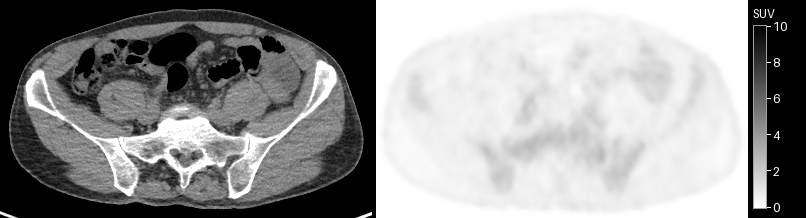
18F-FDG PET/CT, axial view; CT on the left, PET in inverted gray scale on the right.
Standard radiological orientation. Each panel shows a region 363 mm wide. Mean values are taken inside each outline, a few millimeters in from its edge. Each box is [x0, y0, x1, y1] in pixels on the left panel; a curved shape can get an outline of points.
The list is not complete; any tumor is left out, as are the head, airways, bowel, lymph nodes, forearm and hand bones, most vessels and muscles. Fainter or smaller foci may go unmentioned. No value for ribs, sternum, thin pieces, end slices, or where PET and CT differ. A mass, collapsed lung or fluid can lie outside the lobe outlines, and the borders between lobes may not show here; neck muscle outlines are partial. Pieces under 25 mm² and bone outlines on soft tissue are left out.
The slice passes through the pelvis.
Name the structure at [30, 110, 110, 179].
Right gluteus medius, mean SUV 0.6.
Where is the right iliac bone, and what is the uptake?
Outline 37,70 42,71 49,96 61,113 94,136 117,139 137,172 130,194 115,186 109,161 96,143 68,123 29,104 26,84; mean SUV 1.6.
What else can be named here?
Left iliopsoas muscle: [222, 77, 312, 133]; mean SUV 0.5
Right gluteus maximus: [64, 169, 109, 191]; mean SUV 0.5
Left gluteus medius: outline 335,91 342,100 342,117 336,136 277,174 261,177 261,167 272,151 313,117; mean SUV 0.6
Right iliopsoas muscle: [52, 82, 145, 135]; mean SUV 0.6
Right iliac vein: [139, 106, 157, 122]; mean SUV 1.8
Left iliac artery: [212, 99, 220, 105]
Left gluteus maximus: [254, 162, 318, 195]; mean SUV 0.6
Left iliac vein: [207, 104, 229, 125]; mean SUV 1.7
Right iliac artery: [148, 97, 157, 105]
Right paraspinal muscles: [139, 170, 177, 196]; mean SUV 0.6
Sacrum: [120, 117, 248, 187]; mean SUV 1.9
Left iliac bone: outline 318,61 335,72 335,82 329,93 267,150 249,189 231,197 229,168 247,153 250,136 271,137 304,110 313,93; mean SUV 1.7
Left paraspinal muscles: [190, 171, 223, 198]; mean SUV 0.6